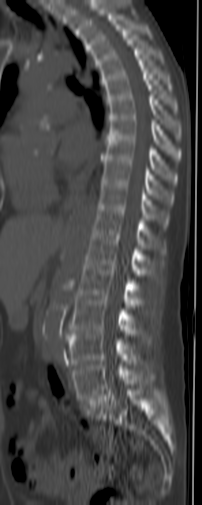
Sagittal CT following the curve of the spine, bone window.
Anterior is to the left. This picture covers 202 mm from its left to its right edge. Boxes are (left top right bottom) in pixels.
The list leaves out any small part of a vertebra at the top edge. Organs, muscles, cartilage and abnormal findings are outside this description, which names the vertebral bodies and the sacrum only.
The vertebral bodies shown are:
T1: (55 0 70 19) (only partly shown)
T2: (68 13 85 30)
T3: (81 25 101 44)
T4: (90 40 112 60)
T5: (101 59 123 79)
T6: (105 80 130 96)
T7: (109 95 135 119)
T8: (109 120 135 139)
T9: (106 140 134 159)
T10: (102 160 131 184)
T11: (100 185 127 209)
T12: (94 210 122 234)
L1: (86 239 118 264)
L2: (79 270 112 294)
L3: (71 300 105 329)
L4: (70 335 103 360)
L5: (72 365 105 399)
Sacrum and coccyx: (86 390 174 494)